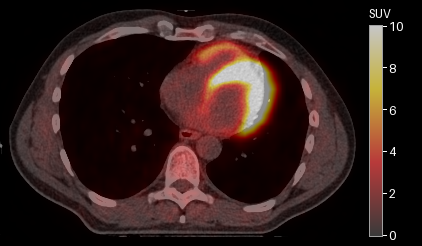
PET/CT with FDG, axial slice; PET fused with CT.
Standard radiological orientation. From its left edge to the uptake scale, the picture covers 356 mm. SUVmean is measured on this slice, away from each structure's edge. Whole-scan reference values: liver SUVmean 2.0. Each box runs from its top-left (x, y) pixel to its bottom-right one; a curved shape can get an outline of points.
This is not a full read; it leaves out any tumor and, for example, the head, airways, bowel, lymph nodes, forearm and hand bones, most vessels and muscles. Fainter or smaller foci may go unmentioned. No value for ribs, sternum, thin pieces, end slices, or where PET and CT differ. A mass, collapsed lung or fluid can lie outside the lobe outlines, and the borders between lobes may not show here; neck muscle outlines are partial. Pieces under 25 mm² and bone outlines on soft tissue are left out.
Chest.
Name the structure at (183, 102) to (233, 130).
Left atrium, SUVmean 2.3, above the liver.
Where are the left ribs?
At (257, 35) to (285, 58) and (301, 80) to (311, 98) and (309, 111) to (317, 125) and (306, 136) to (313, 151) and (292, 163) to (303, 185) and (243, 200) to (273, 211).
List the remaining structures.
Aorta: (197, 136) to (222, 161); SUVmean 1.3, below the liver
Left deep back muscles: (187, 203) to (237, 224); SUVmean 1.0
Right ventricle: (189, 43) to (250, 88); SUVmean 3.6, above the liver
Vertebra: (149, 147) to (212, 207); SUVmean 2.3
Left ventricle: (206, 82) to (254, 121); SUVmean 2.7, above the liver
Right middle lobe: (61, 35) to (193, 105); SUVmean 0.4, well below the liver
Left upper lobe: (257, 52) to (305, 119); SUVmean 2.2, similar to the liver
Sternum: (171, 26) to (202, 40)
Right lower lobe: (60, 91) to (177, 198); SUVmean 0.5, well below the liver
Left lower lobe: (207, 106) to (307, 202); SUVmean 0.6, well below the liver
Right deep back muscles: (129, 202) to (177, 221); SUVmean 1.0
Right ribs: (97, 28) to (131, 41) and (61, 55) to (73, 73) and (54, 88) to (60, 101) and (52, 116) to (59, 133) and (61, 149) to (73, 175) and (89, 192) to (116, 205)
Right atrium: (158, 66) to (200, 113); SUVmean 1.3, below the liver
Myocardium: outline (246, 68) (253, 69) (262, 79) (265, 99) (253, 121) (234, 127) (235, 120) (243, 116) (254, 102) (254, 86) (248, 81) (207, 86) (227, 72); above SUV 10, the top of the scale